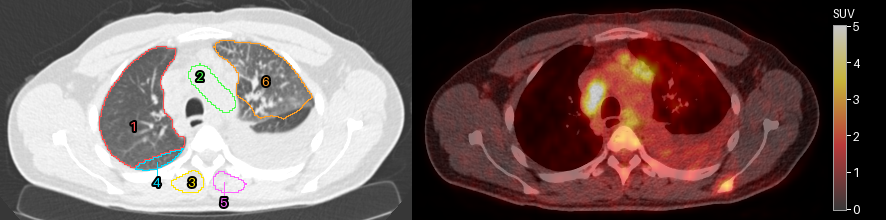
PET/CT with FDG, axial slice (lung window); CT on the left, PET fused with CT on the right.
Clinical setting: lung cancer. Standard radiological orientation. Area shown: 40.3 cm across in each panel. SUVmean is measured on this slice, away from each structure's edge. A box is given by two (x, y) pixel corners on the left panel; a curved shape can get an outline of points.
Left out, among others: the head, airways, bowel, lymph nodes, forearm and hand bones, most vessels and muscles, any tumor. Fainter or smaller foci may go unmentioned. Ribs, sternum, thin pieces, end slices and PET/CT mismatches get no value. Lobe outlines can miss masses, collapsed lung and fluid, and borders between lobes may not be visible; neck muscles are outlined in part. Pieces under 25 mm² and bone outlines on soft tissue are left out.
The slice passes through the chest.
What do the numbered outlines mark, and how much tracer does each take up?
1: right upper lobe, SUVmean about 0.6
2: aorta, SUVmean about 2.0
3: right deep back muscles, SUVmean about 1.0
4: right lower lobe
5: left deep back muscles, SUVmean about 1.0
6: left upper lobe, SUVmean about 1.3
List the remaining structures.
Left scapula: outline (349, 119) (360, 121) (361, 126) (351, 133) (345, 150) (319, 177) (316, 187) (303, 191) (304, 187) (323, 172) (343, 149) (348, 137)
Right scapula: outline (58, 131) (64, 132) (71, 153) (85, 168) (119, 189) (120, 192) (109, 192) (104, 181) (82, 168) (63, 144) (54, 143) (53, 135)
Sternum: (180, 27)-(229, 41)
Vertebrae (parts of two levels): (191, 127)-(224, 150) and (192, 156)-(201, 163) and (214, 156)-(224, 164) and (192, 162)-(221, 183) and (228, 167)-(239, 175) and (177, 168)-(185, 175); SUVmean about 2.7
Right ribs: (111, 63)-(124, 82) and (90, 108)-(97, 130) and (96, 146)-(110, 165) and outline (189, 148) (189, 158) (169, 178) (133, 181) (125, 176) (164, 168) (184, 156)
Left ribs: (284, 53)-(298, 72) and (316, 96)-(323, 113) and (312, 131)-(321, 150) and outline (225, 147) (235, 158) (259, 170) (301, 167) (294, 175) (282, 179) (244, 176) (224, 156)
There is a focus of increased uptake in the chest, right of the midline, next to the right upper lobe (peak over SUV 5, where the scale ends), at (168, 79)-(189, 114). There is a focus of increased uptake in the chest, left of the midline, next to the left upper lobe and the aorta (peak SUV 4.1 in this picture), at (215, 60)-(237, 80). A focus of increased uptake lies in the chest, near the midline, next to the spine, at (210, 119)-(219, 126); peak SUV 3.4 in this picture. A focus of increased uptake lies in the chest, near the midline, next to the aorta, at (206, 56)-(210, 61); peak SUV 3.3 in this picture. Focal uptake in the chest, near the midline, next to the aorta, at (210, 111)-(215, 117): peak SUV 3.3 in this picture.